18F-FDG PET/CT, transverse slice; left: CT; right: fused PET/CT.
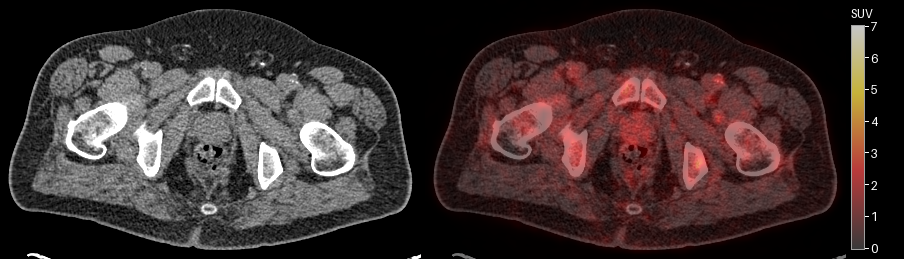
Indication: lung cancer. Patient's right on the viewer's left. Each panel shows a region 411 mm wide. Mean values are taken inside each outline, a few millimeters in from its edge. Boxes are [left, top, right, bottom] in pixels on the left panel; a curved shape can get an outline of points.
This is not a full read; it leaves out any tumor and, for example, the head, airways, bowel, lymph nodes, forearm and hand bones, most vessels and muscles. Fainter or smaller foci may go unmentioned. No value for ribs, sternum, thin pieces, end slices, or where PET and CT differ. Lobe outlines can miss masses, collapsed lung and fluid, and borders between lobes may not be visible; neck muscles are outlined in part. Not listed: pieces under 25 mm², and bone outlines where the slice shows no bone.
Pelvis.
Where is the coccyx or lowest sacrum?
At [201, 203, 215, 213].
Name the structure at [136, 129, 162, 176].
Right ischium, SUVmean about 2.0.
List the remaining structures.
Left gluteus maximus: [235, 177, 366, 226]; SUVmean about 0.7
Left femur: [299, 121, 354, 175]; SUVmean about 1.3
Right gluteus maximus: [46, 158, 177, 219]; SUVmean about 0.6
Right femoral vein: [147, 63, 160, 74]
Left femoral vein: [278, 75, 286, 86]
Right iliopsoas: [102, 69, 138, 93]; SUVmean about 1.0
Left ischium: [258, 143, 282, 188]; SUVmean about 2.0
Right femur: [66, 99, 136, 158]; SUVmean about 1.1
Right femoral artery: [141, 61, 148, 69]
Left hip bone: [216, 78, 240, 109]; SUVmean about 1.8
Left iliopsoas: [296, 87, 329, 117]; SUVmean about 1.0
Right pubic bone: [187, 77, 214, 105]; SUVmean about 2.2